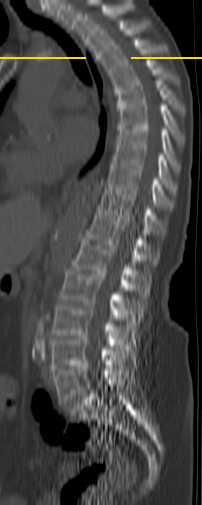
The yellow line on this side view shows where the following axial slice lies.
The line runs through the body of T4.
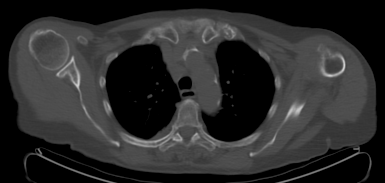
CT, axial slice, bone window.
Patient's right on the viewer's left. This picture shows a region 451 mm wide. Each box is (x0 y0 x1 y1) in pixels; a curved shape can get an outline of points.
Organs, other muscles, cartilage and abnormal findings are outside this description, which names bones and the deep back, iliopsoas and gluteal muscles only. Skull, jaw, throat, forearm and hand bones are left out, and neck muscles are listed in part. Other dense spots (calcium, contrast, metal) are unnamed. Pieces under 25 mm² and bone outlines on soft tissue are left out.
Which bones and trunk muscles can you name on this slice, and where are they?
Structures:
- Part of T3: (184 100 192 102)
- T4: (175 103 199 128)
- Part of T5: (190 133 214 150) and (159 142 174 150) and (173 133 181 140)
- Left rib 2: (259 51 269 61)
- Left rib 3: (275 77 279 89)
- Left rib 4: (268 104 276 118)
- Left rib 5: outline 200,125 205,133 221,143 236,142 255,133 259,134 253,141 245,145 223,147 221,143 215,145 204,139 199,131
- Right rib 1: (133 37 149 45)
- Right rib 2: (106 52 117 63)
- Right rib 3: (99 75 104 88)
- Right rib 4: (101 98 111 116)
- Right rib 5: outline 173,126 174,131 170,139 154,147 128,142 115,130 117,128 121,132 143,141 154,141 167,135
- Sternum: (193 19 208 32) and (175 21 187 30)
- Left clavicle: (201 23 220 42)
- Right clavicle: (152 22 178 42)
- Left humerus: (315 44 345 77)
- Right humerus: (29 29 69 70)
- Left scapula: outline 296,98 304,101 299,113 295,117 288,118 282,124 272,143 251,155 251,151 259,149 274,136
- Right scapula: outline 70,55 74,56 81,71 79,87 89,115 111,137 118,140 118,145 111,142 89,120 79,92 69,79 56,74 and (78 36 87 44)
- Left paraspinal muscles: (191 146 212 160)
- Right paraspinal muscles: (160 145 184 160)